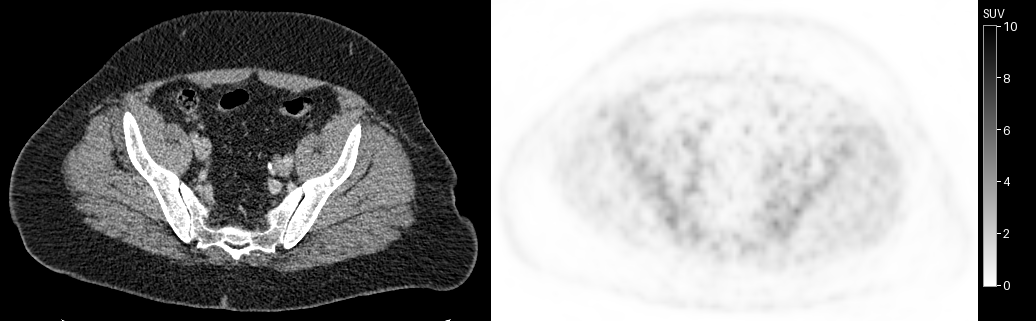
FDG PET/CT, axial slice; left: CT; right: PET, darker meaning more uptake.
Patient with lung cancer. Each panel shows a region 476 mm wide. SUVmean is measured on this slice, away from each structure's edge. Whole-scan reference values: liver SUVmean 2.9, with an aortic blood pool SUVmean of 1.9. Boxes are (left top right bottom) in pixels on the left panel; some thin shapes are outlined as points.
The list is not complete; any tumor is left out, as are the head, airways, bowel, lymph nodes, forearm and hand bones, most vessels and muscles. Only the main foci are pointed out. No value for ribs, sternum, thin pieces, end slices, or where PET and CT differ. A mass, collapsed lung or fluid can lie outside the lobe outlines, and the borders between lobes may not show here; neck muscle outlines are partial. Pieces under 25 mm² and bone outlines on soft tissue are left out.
The slice passes through the pelvis.
Structures:
Left iliac artery: (284 156 293 165)
Right iliac artery: (191 132 199 143)
Left iliac vein: (274 159 290 175)
Right iliac vein: (195 139 210 158); mean SUV 2.1, below the liver
Left paraspinal muscles: (249 253 265 263)
Right paraspinal muscles: (206 247 228 260)
Left gluteus maximus: (286 212 407 268); mean SUV 1.1
Right gluteus maximus: (77 195 185 257); mean SUV 0.7
Left gluteus medius: (324 138 410 221); mean SUV 1.2
Right gluteus medius: (66 119 159 212); mean SUV 0.9
Left gluteus minimus: outline 366,130 376,132 382,140 374,149 365,174 350,188 338,191 341,182 354,168 358,142; mean SUV 1.3
Right gluteus minimus: outline 112,113 119,118 126,152 142,181 127,174 115,157 107,120; mean SUV 1.1
Left iliopsoas muscle: (295 110 357 178); mean SUV 1.2
Right iliopsoas muscle: (127 99 190 171); mean SUV 1.3
Left iliac bone: outline 358,125 360,140 354,168 329,194 304,236 291,248 285,248 288,223 304,199 302,186 312,178 326,174 338,162 351,131; mean SUV 2.4
Right iliac bone: outline 126,112 134,118 148,153 177,177 178,194 189,218 186,239 179,239 173,231 149,181 130,160 124,136; mean SUV 2.5
Sacrum: outline 181,186 188,188 205,209 201,223 210,231 232,227 250,234 263,234 272,228 270,212 292,192 300,189 301,196 287,220 283,242 274,247 274,253 253,248 233,259 221,246 201,248 198,240 190,236 190,214; mean SUV 1.9